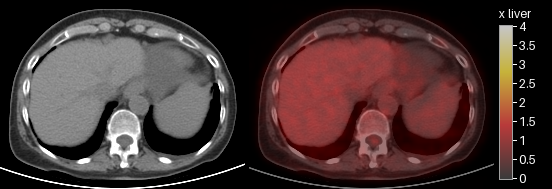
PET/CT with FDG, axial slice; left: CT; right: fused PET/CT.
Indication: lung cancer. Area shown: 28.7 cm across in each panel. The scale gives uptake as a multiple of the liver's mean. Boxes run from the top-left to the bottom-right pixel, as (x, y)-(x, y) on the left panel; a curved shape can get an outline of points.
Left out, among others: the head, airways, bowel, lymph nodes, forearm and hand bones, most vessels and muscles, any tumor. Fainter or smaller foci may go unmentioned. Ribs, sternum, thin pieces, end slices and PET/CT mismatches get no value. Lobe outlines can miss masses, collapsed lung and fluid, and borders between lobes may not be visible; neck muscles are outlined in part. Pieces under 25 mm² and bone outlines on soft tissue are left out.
Lower chest and upper abdomen.
Structures:
- Liver: (30, 38)-(144, 146); here 1.0 times the whole liver's mean
- Left lower lobe: outline (216, 87) (218, 120) (212, 135) (203, 146) (178, 155) (158, 151) (151, 146) (143, 128) (150, 108) (151, 123) (159, 133) (172, 139) (189, 140) (204, 128); mean uptake 0.5 times the liver's
- Right lower lobe: outline (110, 103) (114, 103) (114, 106) (105, 120) (102, 138) (95, 150) (77, 159) (70, 159) (44, 146) (76, 148) (85, 144) (96, 133)
- Spleen: (155, 81)-(209, 137); mean uptake 0.8 times the liver's
- Aorta: (128, 95)-(148, 114); mean uptake 0.8 times the liver's
- Inferior vena cava: (96, 87)-(114, 100)
- Left deep back muscles: (130, 154)-(163, 170); mean uptake 0.5 times the liver's
- Right deep back muscles: (88, 153)-(118, 169); mean uptake 0.5 times the liver's
- Vertebrae (parts of two levels): (108, 110)-(139, 153) and (112, 149)-(135, 167)
- Right ribs: (51, 32)-(67, 45) and (28, 57)-(37, 69) and (23, 80)-(28, 95) and (23, 108)-(27, 124) and (40, 147)-(54, 157) and (78, 158)-(90, 162)
- Left ribs: (180, 36)-(198, 48) and (207, 55)-(218, 67) and (218, 81)-(223, 92) and (220, 107)-(224, 121) and (198, 143)-(210, 153) and (159, 157)-(170, 162)